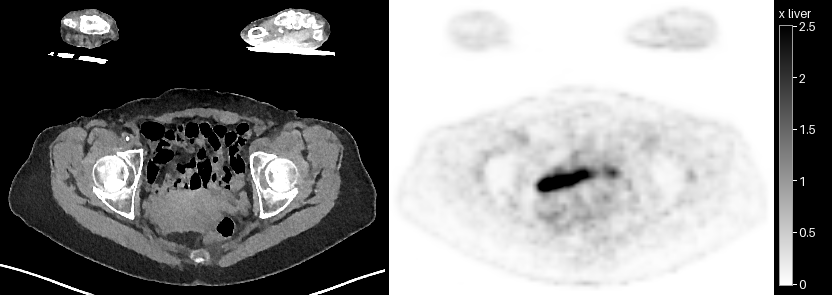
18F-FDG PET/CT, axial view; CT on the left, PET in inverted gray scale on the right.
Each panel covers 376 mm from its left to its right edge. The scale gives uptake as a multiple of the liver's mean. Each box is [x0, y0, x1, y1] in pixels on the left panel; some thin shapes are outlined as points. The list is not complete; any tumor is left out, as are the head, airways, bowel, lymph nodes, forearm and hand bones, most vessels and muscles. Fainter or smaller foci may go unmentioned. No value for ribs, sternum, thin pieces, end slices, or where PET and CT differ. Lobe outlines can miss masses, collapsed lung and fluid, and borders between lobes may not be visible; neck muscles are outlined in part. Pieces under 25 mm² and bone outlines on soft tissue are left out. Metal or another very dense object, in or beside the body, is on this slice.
Pelvic level.
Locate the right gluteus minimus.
Outline 73,163 76,163 79,167 83,177 91,187 92,193 96,195 96,200 84,194 77,181 73,179.
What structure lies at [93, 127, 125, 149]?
Right iliopsoas, mean uptake 0.3 times the liver's.
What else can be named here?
Right external iliac or femoral artery: [123, 132, 129, 140]
Left external iliac or femoral vein: [250, 140, 260, 151]
Left iliopsoas: [264, 129, 296, 153]; mean uptake 0.3 times the liver's
Right external iliac or femoral vein: [130, 137, 139, 145]
Left gluteus minimus: [297, 143, 319, 200]
Coccyx or lowest sacrum: [193, 249, 204, 261]
Right femur: [92, 154, 128, 191]; mean uptake 0.1 times the liver's
Left hip bone around the acetabulum: [248, 151, 296, 219]; mean uptake 0.3 times the liver's
Left femur: [265, 157, 300, 191]; mean uptake 0.1 times the liver's
Left gluteus medius: [309, 147, 334, 203]; mean uptake 0.2 times the liver's
Right hip bone around the acetabulum: [95, 149, 143, 219]; mean uptake 0.3 times the liver's
Right gluteus maximus: outline 60,194 157,241 173,252 176,260 171,265 160,262 90,230 67,213 61,205; mean uptake 0.2 times the liver's
Right gluteus medius: [52, 147, 80, 200]; mean uptake 0.2 times the liver's
Left external iliac or femoral artery: [261, 138, 268, 145]
Left gluteus maximus: outline 334,189 336,199 333,205 317,222 245,259 221,262 227,252 247,238 310,209; mean uptake 0.2 times the liver's
Further areas of uptake in the abdomen or pelvis: [149, 169, 201, 191]; peak over 2.5 x liver, where the scale ends.